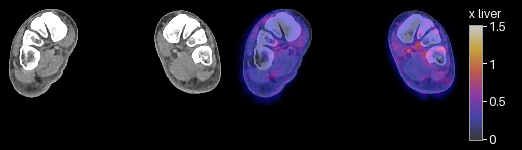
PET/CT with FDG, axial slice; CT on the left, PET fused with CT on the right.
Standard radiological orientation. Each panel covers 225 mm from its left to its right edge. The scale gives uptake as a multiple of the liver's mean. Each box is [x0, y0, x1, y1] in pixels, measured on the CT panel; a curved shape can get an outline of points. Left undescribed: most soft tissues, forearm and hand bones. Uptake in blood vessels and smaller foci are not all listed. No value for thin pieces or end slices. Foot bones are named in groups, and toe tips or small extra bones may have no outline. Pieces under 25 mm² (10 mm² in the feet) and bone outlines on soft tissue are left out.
Ankle or foot level.
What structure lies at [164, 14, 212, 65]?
Left tarsal bones, mean uptake 0.3 times the liver's.
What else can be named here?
Right tarsal bones: [19, 12, 66, 69]; mean uptake 0.2 times the liver's